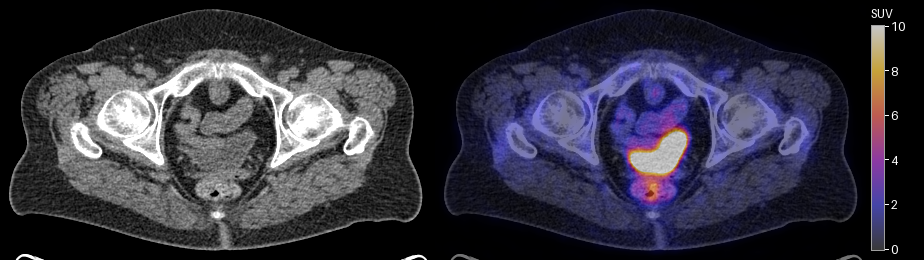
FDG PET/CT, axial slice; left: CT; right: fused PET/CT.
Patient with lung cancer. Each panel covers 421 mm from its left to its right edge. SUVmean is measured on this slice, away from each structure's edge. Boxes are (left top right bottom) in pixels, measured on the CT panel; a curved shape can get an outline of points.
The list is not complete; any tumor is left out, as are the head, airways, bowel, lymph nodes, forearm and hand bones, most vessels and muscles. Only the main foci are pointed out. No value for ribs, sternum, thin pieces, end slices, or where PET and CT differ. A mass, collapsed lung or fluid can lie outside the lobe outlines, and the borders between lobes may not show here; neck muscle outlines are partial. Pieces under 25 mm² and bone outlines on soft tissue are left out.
The slice passes through the pelvis.
On this slice:
- Bladder: (229 129 255 150) and (195 142 217 153); peak above the display maximum of SUV 10
- Left femoral artery: (289 67 298 76)
- Right femoral artery: (134 64 142 73)
- Left femoral vein: (277 70 290 83)
- Right femoral vein: (143 67 156 79)
- Left gluteus maximus: (239 156 365 227); mean SUV 0.7
- Right gluteus maximus: (63 154 198 229); mean SUV 0.7
- Right gluteus medius: (57 116 71 139)
- Left iliopsoas muscle: (302 68 333 95); mean SUV 0.9
- Right iliopsoas muscle: (100 67 138 84); mean SUV 0.8
- Left pelvic bone: outline 223,62 244,65 269,84 290,91 291,99 282,108 282,123 309,139 318,139 318,143 272,167 277,130 271,99 265,95 251,95 233,79 220,76; mean SUV 1.4
- Right pelvic bone: outline 202,60 215,65 215,73 185,95 169,96 162,105 158,139 162,164 154,163 138,150 126,146 123,136 144,128 156,113 151,100 146,98 146,91 165,84 186,65; mean SUV 1.4
- Coccyx or lowest sacrum: (212 210 222 218)
- Left femur: (287 93 373 154); mean SUV 0.8
- Right femur: (71 90 150 157); mean SUV 1.0
On PET there is increased uptake at (192 125 253 190), in or next to the bladder (peak above the display maximum of SUV 10).
There is increased uptake at (208 188 227 202) (SUV up to 6.8 here).